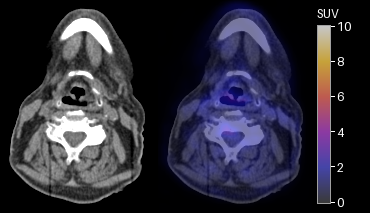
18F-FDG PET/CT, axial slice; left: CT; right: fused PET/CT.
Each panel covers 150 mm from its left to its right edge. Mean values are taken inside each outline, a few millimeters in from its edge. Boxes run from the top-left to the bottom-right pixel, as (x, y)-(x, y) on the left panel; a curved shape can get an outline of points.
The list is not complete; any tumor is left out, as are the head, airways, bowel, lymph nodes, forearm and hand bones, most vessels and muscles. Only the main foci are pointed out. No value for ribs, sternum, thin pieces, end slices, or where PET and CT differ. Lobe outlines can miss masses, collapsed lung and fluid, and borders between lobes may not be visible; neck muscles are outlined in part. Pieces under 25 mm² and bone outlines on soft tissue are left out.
Level of the middle cervical spine.
On this slice:
- Cervical vertebrae (parts of two levels): (67, 111)-(83, 114) and (47, 117)-(105, 164); SUVmean 1.4